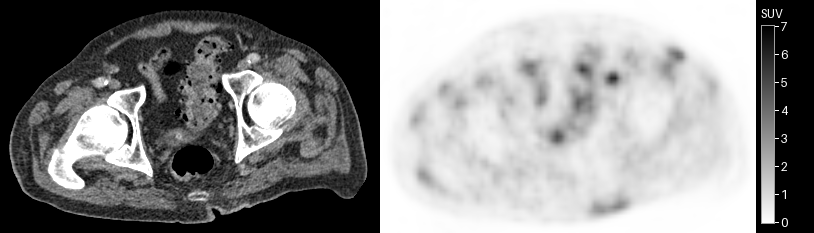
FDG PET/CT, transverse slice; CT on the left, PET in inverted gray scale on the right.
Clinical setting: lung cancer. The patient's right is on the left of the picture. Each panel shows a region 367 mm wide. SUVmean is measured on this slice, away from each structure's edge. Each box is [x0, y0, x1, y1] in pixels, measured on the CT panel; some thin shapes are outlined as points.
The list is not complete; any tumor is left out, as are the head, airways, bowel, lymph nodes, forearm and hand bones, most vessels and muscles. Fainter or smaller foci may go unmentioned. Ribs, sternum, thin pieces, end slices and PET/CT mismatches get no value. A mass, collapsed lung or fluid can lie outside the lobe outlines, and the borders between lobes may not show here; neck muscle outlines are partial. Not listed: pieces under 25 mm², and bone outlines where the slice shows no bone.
The slice passes through the pelvis.
Outlined structures:
- Left external iliac or femoral artery: [247, 53, 260, 63]
- Right femoral artery: [93, 78, 106, 87]
- Left external iliac or femoral vein: [238, 59, 249, 69]
- Right femoral vein: [109, 79, 120, 89]
- Left gluteus maximus: outline 337,147 342,147 346,153 346,164 342,169 281,178 248,194 224,194 224,188 230,182 255,168 278,161 306,161; SUVmean about 1.0
- Right gluteus maximus: [76, 182, 172, 209]; SUVmean about 0.9
- Left gluteus minimus: [306, 113, 314, 124]
- Left iliopsoas: [266, 56, 299, 77]; SUVmean about 2.4
- Right iliopsoas: [67, 88, 94, 106]; SUVmean about 1.8
- Left hip bone around the acetabulum: [221, 70, 280, 163]; SUVmean about 1.0 outside the focus
- Right hip bone around the acetabulum: [106, 85, 151, 175]; SUVmean about 1.1
- Coccyx or lowest sacrum: [190, 191, 203, 200]
- Left femur: [248, 81, 296, 129]; SUVmean about 0.5
- Right femur: [48, 105, 127, 189]; SUVmean about 0.6
A focus of increased uptake lies in the left superior pubic ramus, at [228, 75, 237, 82]; peak SUV 5.9 in this picture.
There is increased uptake outside the named organs at [200, 66, 206, 71] (peak SUV 5.3 in this picture). Uptake is also increased at [175, 134, 180, 140] (peak SUV 4.8 in this picture).